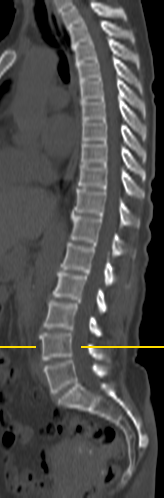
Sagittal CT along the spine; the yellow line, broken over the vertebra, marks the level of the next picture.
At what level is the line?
Level: L4.
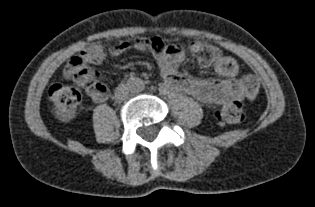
Transverse CT slice, soft-tissue window.
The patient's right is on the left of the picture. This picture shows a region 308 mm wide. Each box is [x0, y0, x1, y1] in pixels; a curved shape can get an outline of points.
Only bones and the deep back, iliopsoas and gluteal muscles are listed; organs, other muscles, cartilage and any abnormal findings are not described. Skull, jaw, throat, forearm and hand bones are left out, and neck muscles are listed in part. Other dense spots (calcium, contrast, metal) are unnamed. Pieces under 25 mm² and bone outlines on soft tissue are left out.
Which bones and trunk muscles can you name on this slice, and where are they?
Anatomy:
Part of L3: [130, 144, 133, 151]
L4 vertebra: [122, 95, 182, 166]
Part of L5: [174, 126, 182, 136]
Left deep back muscles: [162, 140, 215, 179]
Right deep back muscles: [94, 152, 150, 183]
Left psoas: [165, 89, 201, 125]
Right psoas: [93, 106, 119, 142]